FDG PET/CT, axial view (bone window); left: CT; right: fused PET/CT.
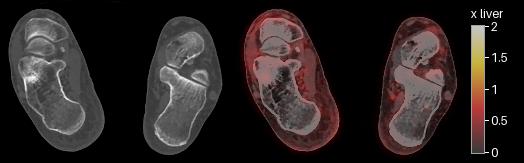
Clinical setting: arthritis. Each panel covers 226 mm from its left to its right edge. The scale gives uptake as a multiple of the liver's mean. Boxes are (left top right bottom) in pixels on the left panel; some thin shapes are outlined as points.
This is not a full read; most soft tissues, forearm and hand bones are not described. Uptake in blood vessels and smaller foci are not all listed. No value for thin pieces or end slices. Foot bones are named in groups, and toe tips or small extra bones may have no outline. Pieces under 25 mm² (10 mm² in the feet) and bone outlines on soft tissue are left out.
Ankle or foot level.
| Structure | Location | Uptake |
|---|---|---|
| left tarsal bones | (155 30 207 146) | about 0.1 x liver |
| right tarsal bones | (19 18 84 133) | about 0.1 x liver |